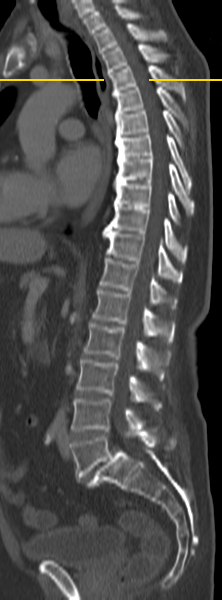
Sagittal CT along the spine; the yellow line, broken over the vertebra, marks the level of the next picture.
The slice is at T4.
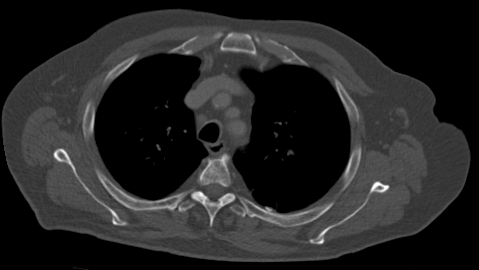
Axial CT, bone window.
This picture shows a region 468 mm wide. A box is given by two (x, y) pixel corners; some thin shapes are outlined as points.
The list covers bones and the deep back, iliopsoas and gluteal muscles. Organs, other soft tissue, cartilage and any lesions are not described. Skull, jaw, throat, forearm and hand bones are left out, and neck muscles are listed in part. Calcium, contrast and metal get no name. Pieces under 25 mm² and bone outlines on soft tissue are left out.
T4 at (200, 160)-(230, 186) and outline (194, 195) (208, 198) (212, 202) (231, 195) (234, 196) (234, 199) (216, 211) (211, 224) (208, 210). Part of T5 at (231, 205)-(245, 215) and (178, 201)-(193, 210) and (194, 191)-(207, 197) and (220, 193)-(230, 198). Left rib 2: (284, 50)-(307, 64). Left rib 3: outline (335, 79) (344, 88) (356, 107) (357, 121) (349, 118) (345, 104) (338, 93). The left rib 4 is at outline (355, 147) (360, 148) (359, 163) (353, 177) (347, 186) (341, 190) (345, 184) (345, 171). Left rib 5: outline (239, 197) (263, 210) (270, 208) (278, 215) (296, 215) (326, 204) (331, 206) (307, 223) (280, 226) (249, 215). The right rib 2 is at (169, 44)-(187, 53). The right rib 3 is at (103, 56)-(136, 83). The right rib 4 is at (83, 102)-(94, 138). Right rib 5: outline (97, 170) (118, 190) (140, 201) (160, 201) (193, 189) (173, 209) (132, 209) (106, 189). Sternum: (219, 33)-(256, 55). Left scapula: outline (376, 181) (388, 185) (388, 189) (382, 193) (372, 193) (357, 212) (330, 228) (324, 235) (322, 243) (310, 241) (322, 230) (338, 223) (357, 209). The right scapula is at outline (58, 148) (68, 154) (77, 175) (88, 189) (111, 208) (125, 222) (124, 224) (114, 224) (111, 213) (84, 188) (71, 167) (54, 157) (53, 153). Left paraspinal muscles at (218, 210)-(251, 232). Right paraspinal muscles at (175, 207)-(207, 229).